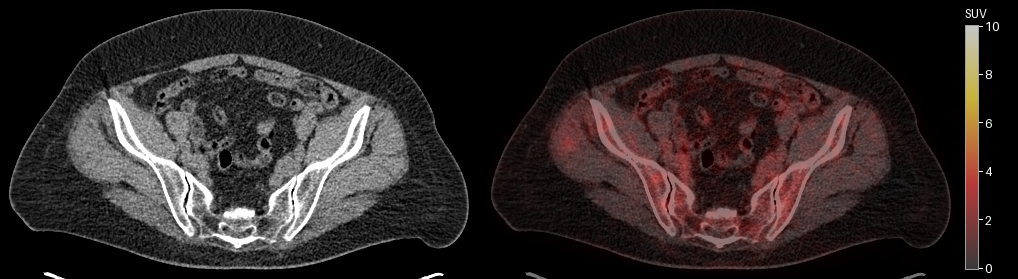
[18F]FDG PET/CT, transverse slice; CT on the left, PET fused with CT on the right.
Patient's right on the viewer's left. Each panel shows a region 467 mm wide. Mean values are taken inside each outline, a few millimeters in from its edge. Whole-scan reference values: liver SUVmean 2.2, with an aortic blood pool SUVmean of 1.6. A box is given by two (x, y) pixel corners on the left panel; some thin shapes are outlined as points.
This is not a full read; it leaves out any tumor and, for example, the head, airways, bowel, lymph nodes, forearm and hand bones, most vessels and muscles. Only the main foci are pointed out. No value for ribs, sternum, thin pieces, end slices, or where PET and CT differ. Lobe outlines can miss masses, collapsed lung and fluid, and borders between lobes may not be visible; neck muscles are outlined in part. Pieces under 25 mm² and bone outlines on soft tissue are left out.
Pelvic level.
The left iliac artery is at (294, 143)-(304, 156). The right iliac artery is at (182, 140)-(188, 149). The left iliac vein is at (282, 154)-(301, 176), SUVmean 1.5, below the liver. Right iliac vein: (182, 148)-(199, 166). Right deep back muscles: (208, 239)-(227, 247). Left gluteus maximus, outline (362, 194) (375, 200) (367, 210) (318, 235) (299, 239) (323, 211), SUVmean 0.5. Right gluteus maximus outline (112, 188) (130, 191) (158, 205) (175, 222) (181, 236) (168, 235) (145, 219) (109, 203) (102, 194): SUVmean 0.5. The left gluteus medius is at (319, 119)-(404, 207), SUVmean 0.7. Right gluteus medius, outline (85, 113) (93, 114) (105, 144) (114, 153) (138, 165) (158, 182) (162, 201) (127, 181) (99, 181) (75, 167) (69, 153) (69, 133) (77, 117), SUVmean 0.9. Left gluteus minimus, outline (374, 111) (384, 114) (385, 119) (367, 147) (356, 155) (362, 142) (366, 119), SUVmean 0.9. Right gluteus minimus, outline (100, 103) (107, 108) (119, 141) (136, 158) (123, 155) (111, 146) (100, 117) (95, 112) (95, 107), SUVmean 1.2. The left iliopsoas is at (296, 97)-(365, 161), SUVmean 0.8. Right iliopsoas (119, 97)-(188, 156): SUVmean 0.9. Left ilium outline (365, 105) (368, 113) (358, 150) (328, 171) (307, 221) (295, 235) (286, 239) (286, 231) (294, 219) (292, 180) (312, 162) (330, 156) (342, 144) (354, 116): SUVmean 1.8. The right ilium is at outline (109, 99) (121, 105) (131, 127) (146, 147) (175, 162) (187, 174) (184, 209) (193, 230) (190, 235) (172, 215) (154, 168) (141, 156) (132, 153) (117, 135), SUVmean 1.7. The sacrum is at (186, 177)-(292, 247), SUVmean 1.5.